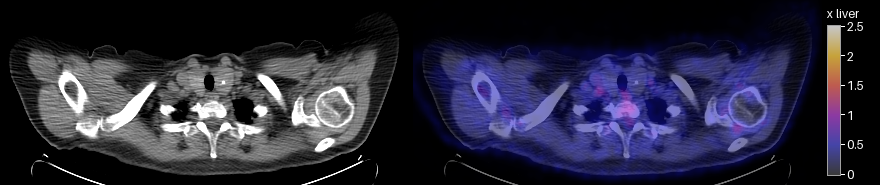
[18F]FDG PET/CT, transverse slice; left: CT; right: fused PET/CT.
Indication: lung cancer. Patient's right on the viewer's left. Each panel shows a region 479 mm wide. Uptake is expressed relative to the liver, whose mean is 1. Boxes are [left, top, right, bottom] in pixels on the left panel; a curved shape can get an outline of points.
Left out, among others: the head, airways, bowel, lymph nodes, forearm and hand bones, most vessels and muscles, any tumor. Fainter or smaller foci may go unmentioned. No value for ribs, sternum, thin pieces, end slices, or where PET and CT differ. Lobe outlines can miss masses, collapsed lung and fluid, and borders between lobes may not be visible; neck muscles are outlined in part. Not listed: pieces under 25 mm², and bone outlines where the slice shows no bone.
The slice passes through the thoracic inlet.
Upper lobe of the left lung: [234, 99, 254, 123]. Upper lobe of the right lung at [173, 103, 184, 119]. Left lobe of the thyroid at [208, 69, 229, 89]. Right lobe of the thyroid: [191, 70, 207, 92]. Left paraspinal muscles, [218, 135, 239, 154], about 0.5 x liver. Right paraspinal muscles [185, 134, 207, 152]: about 0.4 x liver. The left clavicle is at outline 260,76 264,76 272,81 280,94 281,103 275,99 260,79. Right clavicle, outline 150,85 152,88 129,120 114,129 100,127 101,117 121,112, about 0.3 x liver. Left humerus [315, 85, 353, 127]: about 0.3 x liver. Right humerus [58, 70, 85, 113]: about 0.5 x liver. Left scapula at [291, 99, 320, 126] and [316, 138, 334, 150]. Right scapula: [77, 112, 99, 135]. Vertebrae (parts of two levels) [198, 102, 225, 118] and [221, 123, 243, 138] and outline 197,124 204,125 213,135 215,135 221,127 226,129 220,131 216,137 215,157 211,156 211,145 207,135 and [184, 126, 196, 135]: about 0.8 x liver. Right ribs at [191, 103, 200, 110] and [161, 106, 174, 115] and [163, 122, 190, 130]. Left ribs: [253, 107, 265, 116] and [233, 121, 259, 133].